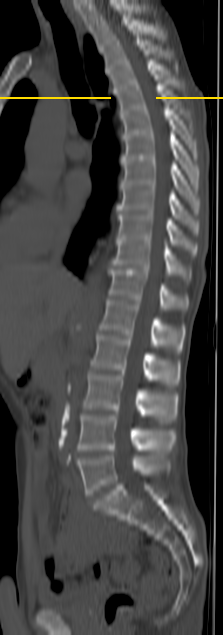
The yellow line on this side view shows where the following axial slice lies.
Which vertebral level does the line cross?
The line crosses the T5 vertebral body.
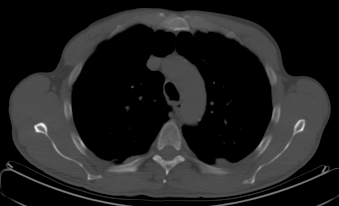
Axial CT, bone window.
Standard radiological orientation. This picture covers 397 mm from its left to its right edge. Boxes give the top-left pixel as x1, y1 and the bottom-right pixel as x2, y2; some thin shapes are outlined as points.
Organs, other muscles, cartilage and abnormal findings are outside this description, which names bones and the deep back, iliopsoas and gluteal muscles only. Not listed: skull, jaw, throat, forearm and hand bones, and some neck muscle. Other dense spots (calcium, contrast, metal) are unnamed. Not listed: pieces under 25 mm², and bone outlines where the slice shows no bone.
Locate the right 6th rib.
At x1=109 y1=157 x2=146 y2=172.
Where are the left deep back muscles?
At x1=171 y1=164 x2=198 y2=183.
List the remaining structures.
T5 vertebra: x1=157 y1=121 x2=180 y2=149 and outline 156,155 166,161 170,161 177,156 181,156 184,159 171,167 166,173 165,169 153,159
Right scapula: outline 40,122 46,125 49,137 63,155 80,163 90,174 100,175 100,177 88,179 85,170 79,164 59,154 46,135 35,131 34,125
Left 6th rib: outline 193,159 204,165 229,170 230,172 226,174 204,172
Left 3rd rib: x1=266 y1=65 x2=276 y2=85
Left 4th rib: x1=272 y1=106 x2=279 y2=123
Left 5th rib: x1=256 y1=136 x2=270 y2=156
Right deep back muscles: x1=138 y1=163 x2=162 y2=181
Sternum: x1=159 y1=14 x2=189 y2=30
Left scapula: outline 300,119 304,120 303,129 292,137 287,147 276,158 257,171 253,182 244,182 254,174 259,166 271,160 285,147 291,138 295,123
Right 4th rib: x1=64 y1=102 x2=71 y2=119
Right 5th rib: x1=71 y1=135 x2=85 y2=154
Right 3rd rib: x1=69 y1=64 x2=80 y2=84